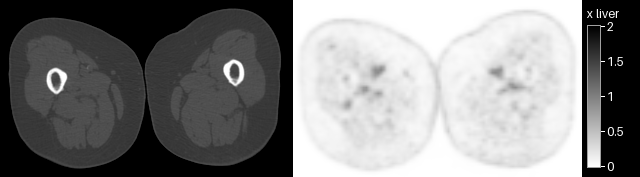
FDG PET/CT, axial slice (bone window); CT on the left, PET in inverted gray scale on the right.
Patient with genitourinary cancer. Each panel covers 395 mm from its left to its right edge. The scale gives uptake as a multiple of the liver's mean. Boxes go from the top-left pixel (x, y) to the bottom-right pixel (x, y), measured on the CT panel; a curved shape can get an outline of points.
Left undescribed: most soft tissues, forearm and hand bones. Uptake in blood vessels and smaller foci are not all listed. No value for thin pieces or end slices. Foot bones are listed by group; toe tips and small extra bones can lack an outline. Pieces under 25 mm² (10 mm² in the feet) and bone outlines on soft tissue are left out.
The slice passes through the thighs.
| Structure | Location | Uptake |
|---|---|---|
| left femur | (223, 58) to (244, 86) | mean uptake 0.2 times the liver's |
| right femur | (46, 67) to (67, 94) | mean uptake 0.2 times the liver's |